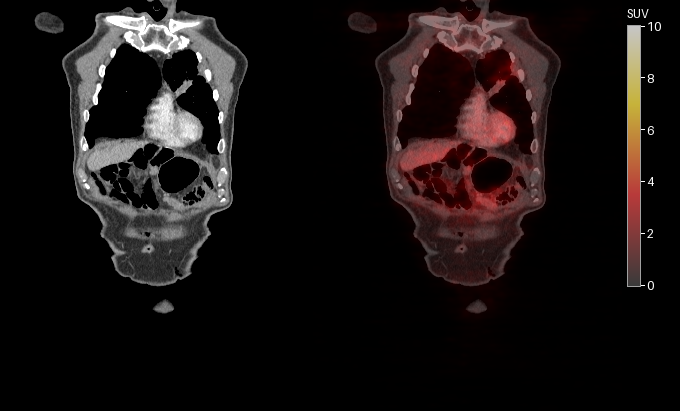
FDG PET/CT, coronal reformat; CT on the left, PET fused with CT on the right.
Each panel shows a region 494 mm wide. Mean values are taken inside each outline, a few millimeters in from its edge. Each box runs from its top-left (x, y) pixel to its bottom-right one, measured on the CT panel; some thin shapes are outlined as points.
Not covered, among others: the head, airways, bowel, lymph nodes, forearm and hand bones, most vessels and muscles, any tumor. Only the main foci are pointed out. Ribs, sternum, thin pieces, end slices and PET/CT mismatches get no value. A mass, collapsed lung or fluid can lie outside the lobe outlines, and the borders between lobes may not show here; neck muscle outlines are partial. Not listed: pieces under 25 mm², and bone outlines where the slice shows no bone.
The plane lies in the front part of the trunk.
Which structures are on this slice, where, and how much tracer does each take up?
Structures:
- Liver: (87, 142) to (146, 170); SUVmean 2.5
- Right middle lobe: (85, 101) to (146, 145); SUVmean 0.4, well below the liver
- Left upper lobe: (163, 51) to (218, 151); SUVmean 0.6, well below the liver
- Right upper lobe: (99, 45) to (160, 103); SUVmean 0.6, well below the liver
- Stomach: (158, 154) to (200, 191); SUVmean 0.3, well below the liver
- Myocardium: (174, 110) to (202, 143)
- Left ventricle: (180, 117) to (198, 138); SUVmean 2.7, similar to the liver
- Right ventricle: (145, 96) to (184, 146); SUVmean 2.0, below the liver
- Left clavicle: (168, 19) to (195, 33)
- Right clavicle: (107, 16) to (145, 31); SUVmean 0.8
- Sternum: (140, 24) to (172, 51)
- Right ribs: (126, 31) to (131, 40) and (112, 49) to (115, 56) and (99, 66) to (104, 76) and (93, 91) to (97, 104) and (84, 110) to (89, 120) and (81, 137) to (87, 149)
- Left ribs: (180, 37) to (185, 48) and (196, 52) to (200, 61) and (204, 69) to (209, 81) and (213, 90) to (216, 100) and (218, 112) to (221, 122) and (216, 140) to (223, 152)